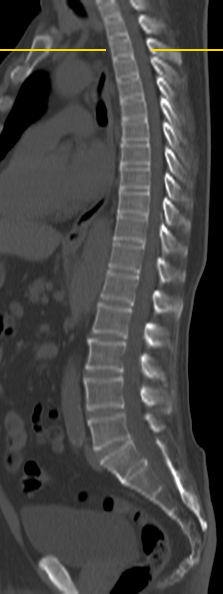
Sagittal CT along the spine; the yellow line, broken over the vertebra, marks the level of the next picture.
Level: T3.
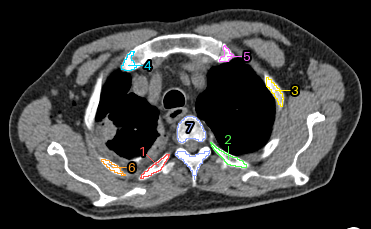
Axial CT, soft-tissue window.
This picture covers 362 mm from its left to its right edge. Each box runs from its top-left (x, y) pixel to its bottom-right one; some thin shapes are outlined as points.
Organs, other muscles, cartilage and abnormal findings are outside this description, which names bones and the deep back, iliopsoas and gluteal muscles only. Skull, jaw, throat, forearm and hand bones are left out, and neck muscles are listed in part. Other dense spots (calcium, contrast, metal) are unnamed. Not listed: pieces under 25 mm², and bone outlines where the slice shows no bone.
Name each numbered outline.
1: right rib 4
2: left rib 4
3: left rib 2
4: right rib 1
5: left rib 1
6: right rib 3
7: T3
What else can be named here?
Part of T4: (163, 162) to (173, 172) and (200, 147) to (208, 152)
Left rib 3: (263, 139) to (277, 156)
Right rib 2: (86, 80) to (100, 129)
Sternum: (146, 34) to (206, 57)
Left scapula: outline (316, 112) (324, 118) (312, 126) (311, 140) (296, 159) (297, 169) (307, 177) (305, 182) (299, 184) (291, 175) (275, 179) (251, 175) (245, 181) (242, 179) (250, 170) (261, 176) (283, 173) (306, 143) (309, 136) (307, 118)
Right scapula: outline (52, 142) (63, 148) (68, 168) (81, 178) (93, 182) (103, 193) (118, 198) (135, 187) (144, 191) (96, 205) (98, 191) (89, 183) (71, 175) (61, 155) (48, 152)
Left paraspinal muscles: (200, 160) to (226, 184)
Right paraspinal muscles: (161, 164) to (189, 187)